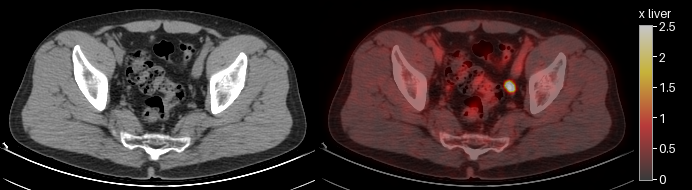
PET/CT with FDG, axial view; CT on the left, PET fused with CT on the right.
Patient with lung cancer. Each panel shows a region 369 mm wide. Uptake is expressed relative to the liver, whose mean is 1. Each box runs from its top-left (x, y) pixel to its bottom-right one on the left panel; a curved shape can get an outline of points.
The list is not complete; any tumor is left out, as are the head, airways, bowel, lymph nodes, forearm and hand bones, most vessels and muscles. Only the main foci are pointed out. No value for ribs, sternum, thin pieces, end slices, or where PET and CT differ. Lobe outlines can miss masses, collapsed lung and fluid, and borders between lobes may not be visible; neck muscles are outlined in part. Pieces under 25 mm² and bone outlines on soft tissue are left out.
The slice passes through the pelvis.
Left external iliac artery: (199, 47) to (209, 59). Right external iliac artery at (107, 40) to (115, 47). Left external iliac vein: (192, 58) to (202, 77). Right external iliac vein: (114, 47) to (123, 63). The left gluteus maximus is at (184, 115) to (288, 162), about 0.2 x liver. Right gluteus maximus (26, 106) to (126, 161): about 0.2 x liver. Left gluteus medius (226, 60) to (285, 123): about 0.3 x liver. The right gluteus medius is at (30, 55) to (68, 118), about 0.3 x liver. Left gluteus minimus (232, 58) to (260, 109): about 0.3 x liver. Right gluteus minimus (55, 50) to (88, 105): about 0.3 x liver. The left iliopsoas muscle is at (206, 37) to (255, 73), about 0.3 x liver. Right iliopsoas muscle (65, 34) to (113, 74): about 0.4 x liver. Left iliac bone, (210, 53) to (246, 113), about 0.4 x liver. Right iliac bone (72, 46) to (107, 110): about 0.5 x liver. Sacrum, (121, 133) to (189, 159), about 0.4 x liver.
Further areas of uptake in the abdomen or pelvis: (186, 81) to (195, 90); peak above the display maximum of 2.5 x liver.